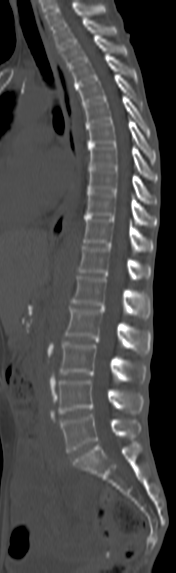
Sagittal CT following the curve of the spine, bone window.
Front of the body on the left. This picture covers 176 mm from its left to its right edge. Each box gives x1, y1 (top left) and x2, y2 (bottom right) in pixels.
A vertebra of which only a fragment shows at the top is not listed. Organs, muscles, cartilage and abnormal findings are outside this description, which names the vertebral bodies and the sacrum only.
C7: x1=41 y1=0 x2=55 y2=8 (cut by the top edge). T1: x1=47 y1=11 x2=61 y2=26. T2 at x1=54 y1=27 x2=71 y2=44. T3 at x1=62 y1=44 x2=83 y2=63. T4 at x1=70 y1=63 x2=92 y2=82. The T5 vertebra is at x1=79 y1=81 x2=103 y2=101. The T6 vertebra is at x1=86 y1=102 x2=109 y2=122. T7: x1=89 y1=123 x2=115 y2=143. The T8 vertebra is at x1=90 y1=147 x2=116 y2=167. T9 at x1=89 y1=171 x2=116 y2=188. T10: x1=87 y1=193 x2=115 y2=215. The T11 vertebra is at x1=84 y1=221 x2=111 y2=242. T12: x1=80 y1=247 x2=109 y2=272. L1: x1=73 y1=276 x2=106 y2=304. L2: x1=67 y1=309 x2=102 y2=337. L3: x1=62 y1=345 x2=96 y2=371. L4: x1=59 y1=381 x2=91 y2=410. L5: x1=63 y1=417 x2=96 y2=449. The sacrum and coccyx are at x1=72 y1=444 x2=163 y2=551.